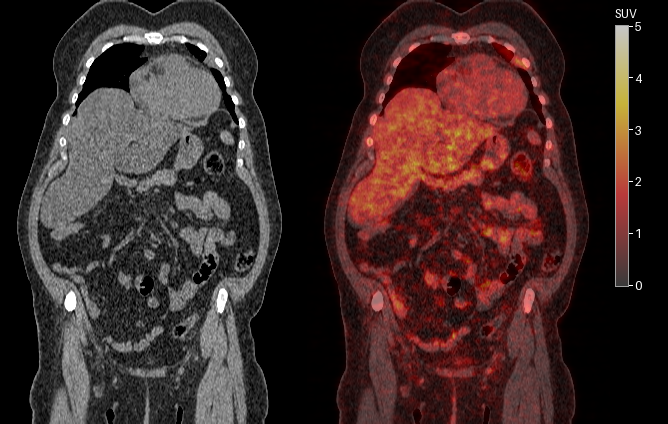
[18F]FDG PET/CT, coronal view; left: CT; right: fused PET/CT.
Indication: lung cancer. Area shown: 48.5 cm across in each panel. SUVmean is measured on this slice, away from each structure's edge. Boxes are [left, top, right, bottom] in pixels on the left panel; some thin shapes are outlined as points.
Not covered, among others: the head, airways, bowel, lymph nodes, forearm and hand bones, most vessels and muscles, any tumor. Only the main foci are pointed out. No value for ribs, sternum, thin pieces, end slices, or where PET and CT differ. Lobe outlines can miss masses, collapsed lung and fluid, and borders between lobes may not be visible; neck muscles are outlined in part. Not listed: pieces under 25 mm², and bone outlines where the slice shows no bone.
The plane lies in the front part of the trunk.
| Structure | Location | Uptake |
|---|---|---|
| liver | [40, 88, 190, 226] | SUVmean 2.0 |
| left lower lobe | [234, 120, 237, 123] | - |
| right lower lobe | [76, 101, 79, 106] | - |
| right middle lobe | [77, 62, 137, 100] | SUVmean 0.5, well below the liver |
| left upper lobe | outline 211,69 218,71 223,81 225,93 229,96 233,105 232,112 235,119 232,119 230,111 227,110 223,97 224,92 216,82 and [187, 45, 205, 61] | - |
| right upper lobe | [91, 43, 146, 67] | SUVmean 0.5, well below the liver |
| pancreas | [137, 169, 175, 192] | SUVmean 2.0, similar to the liver |
| spleen | [220, 131, 232, 143] | - |
| stomach | [173, 133, 202, 170] | SUVmean 1.6, below the liver |
| myocardium | [175, 68, 219, 117] | SUVmean 1.4, below the liver |
| right atrium | [131, 73, 153, 108] | SUVmean 1.3, below the liver |
| left ventricle | [185, 75, 213, 110] | SUVmean 1.5, below the liver |
| right ventricle | [146, 54, 185, 119] | SUVmean 1.4, below the liver |
| left iliopsoas | [201, 296, 216, 355] | SUVmean 0.7 |
| right iliopsoas | [80, 323, 81, 337] | - |
| left ilium | [216, 289, 226, 312] | SUVmean 1.5 |
| right ilium | [65, 291, 75, 310] | SUVmean 0.9 |
| sternum | [145, 32, 161, 42] | - |
| right ribs | [102, 43, 111, 52] and [86, 58, 92, 67] and [80, 77, 84, 83] and [72, 94, 76, 102] and [63, 114, 68, 125] and [60, 139, 64, 145] | - |
| left ribs | [197, 43, 206, 52] and [215, 58, 221, 67] and [224, 77, 228, 85] and [232, 96, 237, 104] and [239, 118, 243, 127] and [239, 141, 243, 147] and [237, 159, 242, 166] | - |